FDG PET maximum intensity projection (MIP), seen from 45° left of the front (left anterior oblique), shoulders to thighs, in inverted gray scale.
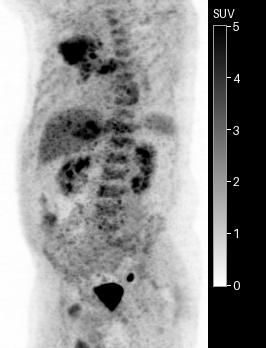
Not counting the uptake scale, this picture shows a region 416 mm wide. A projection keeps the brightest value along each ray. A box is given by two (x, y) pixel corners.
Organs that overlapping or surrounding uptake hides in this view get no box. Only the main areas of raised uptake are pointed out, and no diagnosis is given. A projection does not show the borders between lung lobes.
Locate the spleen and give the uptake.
At (134, 110)-(176, 137); around SUV 2.2 as projected.
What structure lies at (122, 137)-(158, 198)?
Left kidney, peak above the display maximum of SUV 5.
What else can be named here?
Liver: (30, 107)-(111, 176); around SUV 3.0 as projected
Right kidney: (49, 154)-(99, 200); peak above the display maximum of SUV 5
Bladder: (90, 281)-(125, 312); peak above the display maximum of SUV 5
Increased uptake in the chest, right of the midline covers (57, 35)-(99, 81) (peak above the display maximum of SUV 5). A focus of increased uptake lies in the chest, near the midline, at (95, 58)-(119, 77); peak above the display maximum of SUV 5. There is a focus of increased uptake over the spine (peak above the display maximum of SUV 5), at (98, 185)-(106, 197). Focal uptake over the spine, at (112, 123)-(123, 131): peak above the display maximum of SUV 5. A focus of increased uptake lies over the spine, at (119, 125)-(130, 133); peak above the display maximum of SUV 5. There is a focus of increased uptake over the spine (peak above the display maximum of SUV 5), at (115, 155)-(127, 162).
Further increased uptake at (126, 272)-(134, 282) (peak above the display maximum of SUV 5) lies outside the named organs, though on this projection it may overlap them. There is also increased uptake at (71, 119)-(102, 140) on this projection (peak above the display maximum of SUV 5).